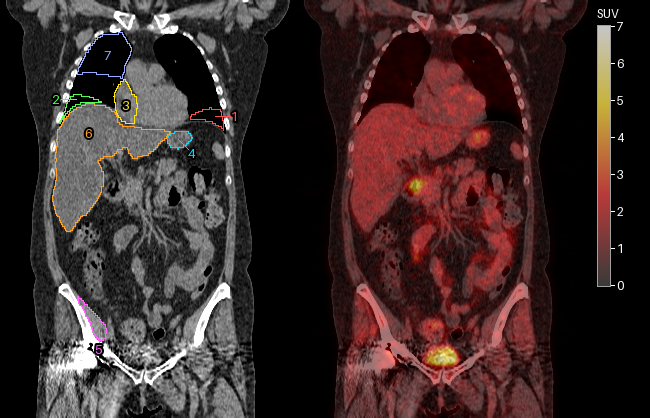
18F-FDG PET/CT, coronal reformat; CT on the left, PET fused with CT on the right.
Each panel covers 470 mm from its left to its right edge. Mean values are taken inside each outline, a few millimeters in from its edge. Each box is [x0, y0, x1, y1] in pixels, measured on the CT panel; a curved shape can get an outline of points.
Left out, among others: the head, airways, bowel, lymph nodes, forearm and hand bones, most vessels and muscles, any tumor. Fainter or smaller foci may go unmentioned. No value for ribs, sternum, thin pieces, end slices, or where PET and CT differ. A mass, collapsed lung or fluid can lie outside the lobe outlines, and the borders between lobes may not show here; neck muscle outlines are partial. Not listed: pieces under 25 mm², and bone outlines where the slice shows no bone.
The plane lies in the middle of the trunk.
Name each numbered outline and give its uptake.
1: left lower lobe, SUVmean 0.1
2: right lower lobe
3: right atrium, SUVmean 1.3
4: stomach, SUVmean 2.6
5: right iliopsoas, SUVmean 0.9
6: liver, SUVmean 1.9
7: right upper lobe, SUVmean 0.5
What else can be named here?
Urinary bladder: [124, 347, 159, 363]; peak SUV 6.3 in this picture
Right middle lobe: [71, 73, 122, 106]; SUVmean 0.6
Left upper lobe: [154, 34, 220, 115]; SUVmean 0.6
Pancreas: [123, 174, 142, 215] and [155, 157, 176, 175]; SUVmean 1.8
Spleen: [212, 142, 223, 158]; SUVmean 1.5
Myocardium: outline 161,82 173,84 183,92 187,99 187,115 183,123 172,128 152,125 145,104 146,99 156,117 165,124 171,124 181,117 181,97 171,89 156,91 153,86; SUVmean 1.6
Left ventricle: [145, 88, 181, 123]; SUVmean 1.8
Right ventricle: [135, 97, 151, 126]; SUVmean 1.4
Aorta: [126, 60, 150, 95]; SUVmean 1.5
Left external iliac artery: [176, 326, 180, 333]
Right external iliac artery: [107, 317, 110, 325]
Left external iliac or femoral vein: [172, 334, 178, 350]
Right external iliac vein: [108, 326, 113, 338]
Portal and splenic vein: outline 118,150 122,150 122,155 120,156 120,164 130,174 131,179 128,179 120,171 120,163 118,162 117,155 and [154, 174, 160, 183]
Pulmonary artery: [148, 64, 164, 81]; SUVmean 1.4
Left gluteus medius: [216, 298, 234, 344]; SUVmean 1.5
Right gluteus medius: [55, 306, 66, 338]; SUVmean 1.4
Left gluteus minimus: [207, 307, 220, 348]; SUVmean 1.0
Right gluteus minimus: [63, 298, 77, 338]; SUVmean 1.9
Left iliopsoas: outline 213,289 214,289 214,291 211,296 211,299 209,300 209,305 208,305 206,307 205,310 203,311 202,314 200,315 197,321 197,323 195,324 195,329 194,330 194,333 192,334 192,338 190,341 190,348 189,350 191,351 191,353 192,355 193,356 195,356 195,357 197,358 197,359 199,360 200,362 202,362 203,360 204,360 205,358 207,358 208,356 211,356 212,363 211,364 211,370 209,371 209,376 208,376 207,378 205,379 205,380 200,380 198,375 196,374 195,371 193,370 193,367 191,365 191,358 192,357 192,354 191,352 189,350 188,350 186,345 185,344 182,344 181,342 181,330 182,328 184,327 184,322 186,320 186,319 187,319 188,317 190,316 191,313 192,313 193,311 195,310 196,307 199,306 200,304 201,304 202,302 203,302 204,300 205,300 206,298 208,297 210,292 211,292 213,290; SUVmean 1.1
Left ilium: outline 220,283 227,285 228,297 222,297 211,307 203,330 202,340 199,344 193,344 193,336 195,335 198,321 210,305 210,300; SUVmean 1.8
Left pubic bone: outline 182,349 186,349 186,351 184,355 176,360 174,365 163,370 151,383 147,383 144,380 145,371 161,366; SUVmean 1.8
Right hip bone: outline 62,283 67,283 70,291 75,296 78,305 89,322 92,335 103,343 109,351 113,352 125,366 131,367 135,371 141,371 140,381 135,383 122,368 99,359 94,366 82,365 81,347 83,345 81,341 84,338 83,332 76,309 70,300 59,291 59,285; SUVmean 1.6
Left clavicle: [154, 15, 168, 29]; SUVmean 1.0
Right clavicle: [114, 11, 133, 29]; SUVmean 1.3
Right femur: [92, 351, 99, 365]
Left humerus: [242, 0, 248, 1]
Sternum: [150, 24, 153, 29]
Right ribs: [110, 24, 119, 33] and [94, 32, 101, 36] and [84, 43, 89, 50] and [74, 56, 81, 65] and [71, 69, 76, 76] and [66, 81, 72, 89] and [62, 94, 68, 102] and [57, 112, 61, 123] and [50, 141, 54, 151] and [50, 169, 55, 177]
Left ribs: [167, 26, 176, 33] and [184, 34, 192, 40] and [198, 47, 203, 53] and [206, 60, 211, 68] and [212, 73, 217, 81] and [216, 86, 221, 95] and [220, 99, 225, 108] and [224, 118, 228, 128] and [226, 144, 230, 155] and [226, 174, 230, 183]
Further areas of uptake in the abdomen or pelvis: [111, 180, 123, 190]; peak SUV 5.7 in this picture.